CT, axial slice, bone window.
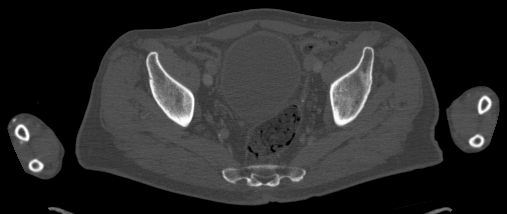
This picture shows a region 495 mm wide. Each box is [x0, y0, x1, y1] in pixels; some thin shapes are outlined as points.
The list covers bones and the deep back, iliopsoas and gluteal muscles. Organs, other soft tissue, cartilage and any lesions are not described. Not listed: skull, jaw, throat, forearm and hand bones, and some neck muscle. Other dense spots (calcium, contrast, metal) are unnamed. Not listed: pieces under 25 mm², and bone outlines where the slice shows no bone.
Pelvis.
Left ilium at [330, 46, 374, 125]. Right ilium: [146, 52, 194, 127]. The sacrum is at [221, 165, 305, 187]. Left gluteus maximus at [309, 125, 408, 184]. Right gluteus maximus at [112, 129, 223, 187]. The left gluteus medius is at [360, 51, 417, 133]. The right gluteus medius is at [102, 65, 151, 133]. Left gluteus minimus: [363, 49, 394, 117]. The right gluteus minimus is at outline 129,57 138,61 143,85 166,120 147,113 133,97 124,70 124,61. Left iliopsoas at [323, 35, 371, 80]. Right iliopsoas at outline 149,41 195,66 198,77 194,87 181,84 164,67 157,54 146,50 144,45.